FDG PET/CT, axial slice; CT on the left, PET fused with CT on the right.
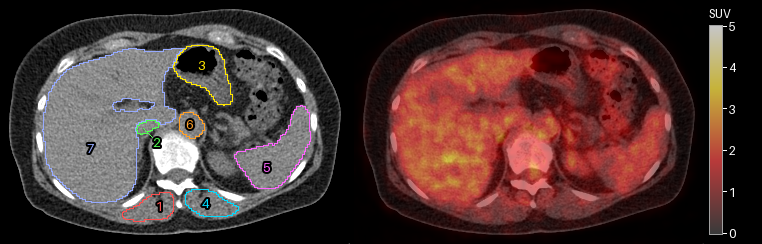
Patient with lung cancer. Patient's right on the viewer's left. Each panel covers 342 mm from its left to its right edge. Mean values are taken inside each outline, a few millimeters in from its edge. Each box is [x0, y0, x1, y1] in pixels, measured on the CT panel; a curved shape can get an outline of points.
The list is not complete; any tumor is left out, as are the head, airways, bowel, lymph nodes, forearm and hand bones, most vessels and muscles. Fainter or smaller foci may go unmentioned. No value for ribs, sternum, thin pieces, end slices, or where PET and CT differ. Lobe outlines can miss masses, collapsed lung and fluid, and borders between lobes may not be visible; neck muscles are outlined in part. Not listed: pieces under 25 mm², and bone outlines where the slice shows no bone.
The slice passes through the abdomen.
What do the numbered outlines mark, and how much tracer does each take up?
1: right paraspinal muscles, mean SUV 1.1
2: IVC
3: stomach with its contents, mean SUV 0.9, below the liver
4: left paraspinal muscles, mean SUV 0.9
5: spleen, mean SUV 1.7, below the liver
6: aorta, mean SUV 2.0, similar to the liver
7: liver, mean SUV 2.1
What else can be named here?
Left adrenal: [211, 129, 219, 141]
Right adrenal: [137, 134, 147, 159]
Left kidney: [208, 151, 235, 176]; mean SUV 1.9, similar to the liver
Pancreas: [229, 117, 249, 138]
Portal or splenic vein: [123, 106, 138, 110]
Vertebra: [154, 146, 196, 173] and [157, 180, 193, 195]
Right ribs: [59, 59, 71, 71] and [39, 95, 45, 108] and [37, 132, 41, 150] and [52, 179, 71, 198] and [122, 194, 142, 205]
Left ribs: [269, 48, 282, 59] and [297, 79, 304, 90] and [311, 112, 316, 128] and [290, 160, 305, 181] and [220, 191, 244, 199]